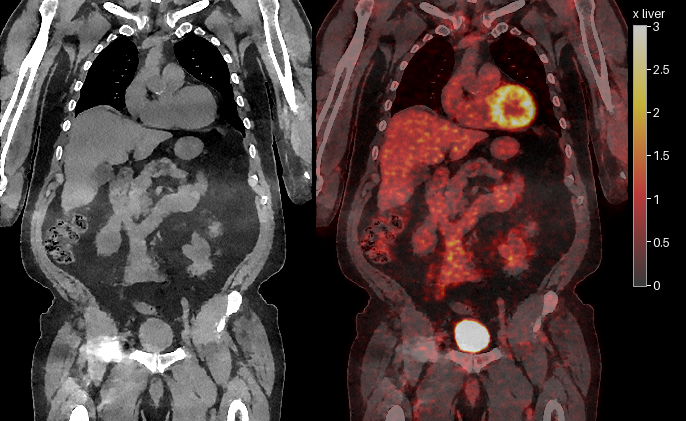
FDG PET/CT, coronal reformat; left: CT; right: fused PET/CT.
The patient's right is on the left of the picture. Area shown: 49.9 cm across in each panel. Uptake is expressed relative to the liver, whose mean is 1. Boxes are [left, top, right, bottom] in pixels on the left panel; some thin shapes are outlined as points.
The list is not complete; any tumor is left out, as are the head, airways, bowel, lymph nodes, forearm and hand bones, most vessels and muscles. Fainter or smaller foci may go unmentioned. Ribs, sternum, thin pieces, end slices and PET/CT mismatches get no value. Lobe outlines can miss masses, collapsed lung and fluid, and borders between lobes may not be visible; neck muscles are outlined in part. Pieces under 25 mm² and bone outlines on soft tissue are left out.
The plane lies in the front part of the trunk.
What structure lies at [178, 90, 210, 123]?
Left ventricle, about 1.6 x liver.
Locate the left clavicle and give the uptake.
Outline 199,0 207,0 207,4 195,11 180,15 174,21 174,25 168,24 166,16; about 0.3 x liver.
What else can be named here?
Right iliopsoas muscle: [84, 307, 117, 345] and [92, 364, 101, 378]; about 0.2 x liver
Right humerus: outline 42,0 57,0 57,3 48,26 43,53 6,147 3,157 5,183 0,188 0,121 15,88 19,67 37,36 41,23 39,6; about 0.2 x liver
Aorta: [144, 40, 162, 91]; about 0.5 x liver
Right atrium: [124, 75, 149, 115]; about 0.8 x liver
Bladder: [140, 319, 172, 350]; peak above the display maximum of 3 x liver
Left external iliac or femoral vein: [181, 330, 189, 344]
Left iliac artery: [181, 299, 189, 333]
Right kidney: [95, 215, 120, 255]
Right femur: [69, 404, 88, 420]; about 0.2 x liver
Pulmonary trunk: [163, 62, 182, 90]; about 0.7 x liver
Left kidney: [210, 222, 219, 235]
Left iliopsoas muscle: [190, 291, 229, 385]; about 0.2 x liver
Right pubis: [129, 350, 154, 371]; about 0.5 x liver
Lower lobe of the left lung: [234, 121, 244, 134]
Right pelvic bone: [99, 345, 115, 358]
Left gluteus minimus: [232, 322, 236, 330]
Upper lobe of the left lung: outline 190,35 207,39 223,57 228,67 228,79 232,87 235,109 240,119 239,123 231,124 226,119 224,99 221,92 215,86 197,78 184,68 175,55 175,42; about 0.2 x liver
Left ribs: [175, 21, 191, 36] and [195, 27, 203, 34] and [212, 37, 218, 44] and [224, 54, 231, 61] and [232, 74, 237, 83] and [237, 96, 243, 105] and [244, 117, 249, 126] and [249, 145, 254, 156] and [252, 175, 257, 180]
Right external iliac or femoral artery: [121, 331, 129, 336]
Heart muscle: [168, 84, 215, 129]; about 1.8 x liver
Middle lobe of the right lung: [75, 80, 129, 113]; about 0.2 x liver
Left femur: [227, 399, 248, 420]; about 0.2 x liver
Left iliac bone: outline 235,290 241,295 240,303 237,309 226,317 223,328 219,333 216,333 218,322 229,308 229,294; about 0.5 x liver
Gallbladder: [89, 164, 112, 186]; about 0.5 x liver
Right external iliac or femoral vein: [120, 337, 126, 345]
Left pubis: [157, 349, 185, 373]; about 0.5 x liver
Right ribs: [119, 25, 132, 35] and [107, 34, 115, 40] and [94, 44, 101, 51] and [83, 61, 90, 69] and [74, 81, 81, 89] and [68, 100, 74, 109] and [63, 120, 69, 130] and [56, 146, 61, 159]
Stomach with its contents: [174, 136, 203, 158]; about 0.8 x liver
Pancreas: outline 165,159 173,162 179,169 185,170 184,178 166,173 164,169 157,165 153,173 147,176 145,180 146,195 150,197 151,203 146,206 145,211 140,211 135,216 127,204 128,192 133,179 140,173 147,162 152,160 163,162; about 0.6 x liver
Right clavicle: outline 105,1 113,2 132,15 145,16 145,23 140,28 132,16 128,18 105,8; about 0.2 x liver
Portal or splenic vein: [152, 170, 165, 176] and [146, 177, 151, 184] and [128, 147, 132, 149]
Right ventricle: [141, 97, 173, 128]; about 0.9 x liver
Liver: [61, 106, 171, 210]; mean uptake on this slice 1.0 times the whole liver's mean
Upper lobe of the right lung: [82, 37, 137, 85]; about 0.2 x liver
Left humerus: outline 258,0 277,0 277,24 287,52 291,85 294,91 295,111 291,108 286,98 281,80 278,78 278,72 269,53 269,47 266,43 266,31 264,30 264,17; about 0.3 x liver